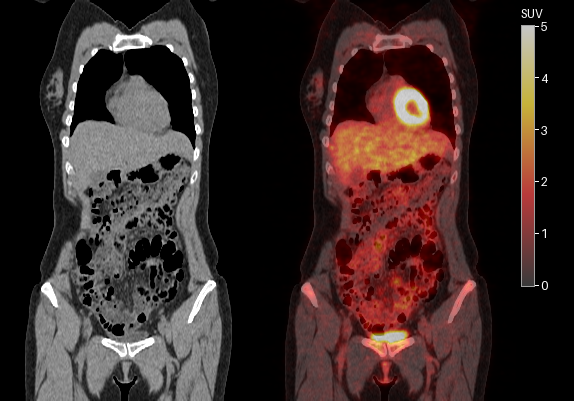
18F-FDG PET/CT, coronal reformat; CT on the left, PET fused with CT on the right.
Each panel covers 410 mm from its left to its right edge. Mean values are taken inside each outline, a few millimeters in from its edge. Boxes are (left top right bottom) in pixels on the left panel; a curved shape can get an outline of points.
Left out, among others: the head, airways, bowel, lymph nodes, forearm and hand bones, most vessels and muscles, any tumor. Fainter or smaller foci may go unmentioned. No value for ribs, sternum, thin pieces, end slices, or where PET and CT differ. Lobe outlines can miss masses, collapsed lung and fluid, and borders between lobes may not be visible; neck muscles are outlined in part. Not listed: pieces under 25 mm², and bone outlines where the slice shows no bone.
The plane lies in the front part of the trunk.
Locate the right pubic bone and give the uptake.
At (102 337 125 357); SUVmean 2.4.
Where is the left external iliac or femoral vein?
At (157 320 164 334).
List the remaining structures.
Right ilium: (41 281 56 306); SUVmean 1.7
Urinary bladder: (113 332 147 342); peak above SUV 5, the top of the scale
Stomach: (123 152 181 183); SUVmean 1.1, below the liver
Right ribs: (91 49 97 55) and (79 66 83 72) and (73 82 76 91) and (69 101 73 110) and (65 116 71 125) and (63 137 67 147) and (65 161 71 171)
Left ventricle: (144 94 165 126); SUVmean 3.9, above the liver
Left gluteus medius: (201 302 215 327); SUVmean 0.4
Right external iliac or femoral vein: (86 324 90 334)
Left pubic bone: (127 337 153 357); SUVmean 2.2
Myocardium: outline 148,88 156,90 168,103 170,123 161,130 154,130 147,125 138,113 138,97; above SUV 5, the top of the scale
Right middle lobe: (71 82 112 126); SUVmean 0.3, well below the liver
Left lower lobe: outline 192,122 195,133 193,147 192,142 184,132 172,128 173,126 191,124
Right iliopsoas: (58 298 81 349); SUVmean 0.5
Gallbladder: (89 171 104 186); SUVmean 1.4, below the liver
Left ribs: (166 45 172 51) and (183 58 186 65) and (188 73 192 81) and (191 90 195 98) and (193 107 196 115) and (195 126 198 134) and (194 148 198 158) and (190 171 196 183)
Left gluteus minimus: (196 296 211 325); SUVmean 0.5
Liver: (70 122 188 190); SUVmean 2.4
Left ilium: outline 208,279 212,279 215,286 204,294 198,310 193,315 191,321 188,321 193,305 196,303 201,289 204,288; SUVmean 1.8
Left iliopsoas: (168 287 200 357); SUVmean 0.5
Right lower lobe: (71 127 73 132)
Left upper lobe: (124 47 192 125); SUVmean 0.4, well below the liver
Left external iliac or femoral artery: (161 315 167 325)
Right upper lobe: (77 51 122 89); SUVmean 0.4, well below the liver
Right ventricle: (112 77 153 132); SUVmean 1.6, below the liver
Right external iliac or femoral artery: (84 317 89 325)
Sternum: (113 34 145 50)